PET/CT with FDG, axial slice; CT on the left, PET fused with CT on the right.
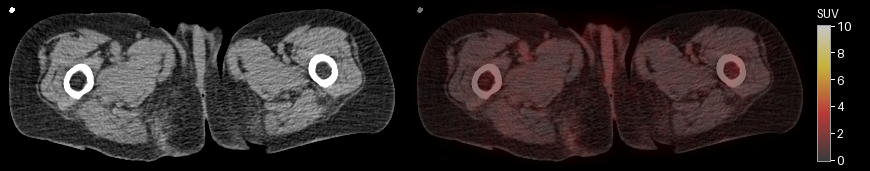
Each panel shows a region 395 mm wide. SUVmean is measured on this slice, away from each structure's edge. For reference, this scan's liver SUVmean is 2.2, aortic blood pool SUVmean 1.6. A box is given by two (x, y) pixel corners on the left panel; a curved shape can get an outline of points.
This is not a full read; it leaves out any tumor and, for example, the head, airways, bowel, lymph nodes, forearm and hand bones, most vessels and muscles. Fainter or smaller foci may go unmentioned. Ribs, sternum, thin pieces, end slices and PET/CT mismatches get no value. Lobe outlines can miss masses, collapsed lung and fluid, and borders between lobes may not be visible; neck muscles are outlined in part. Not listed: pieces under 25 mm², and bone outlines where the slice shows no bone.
Level of the upper thighs, below the pelvic bones.
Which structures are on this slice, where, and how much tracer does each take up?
[{"structure": "left gluteus maximus", "location": "(267, 93)-(326, 133)", "uptake": "mean SUV 0.6"}, {"structure": "right gluteus maximus", "location": "(78, 105)-(143, 141)", "uptake": "mean SUV 0.7"}, {"structure": "left femur", "location": "(308, 54)-(337, 87)", "uptake": "mean SUV 1.2"}, {"structure": "right femur", "location": "(64, 63)-(93, 98)", "uptake": "mean SUV 1.1"}]